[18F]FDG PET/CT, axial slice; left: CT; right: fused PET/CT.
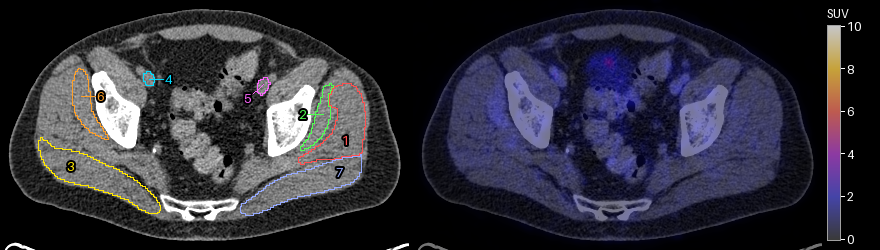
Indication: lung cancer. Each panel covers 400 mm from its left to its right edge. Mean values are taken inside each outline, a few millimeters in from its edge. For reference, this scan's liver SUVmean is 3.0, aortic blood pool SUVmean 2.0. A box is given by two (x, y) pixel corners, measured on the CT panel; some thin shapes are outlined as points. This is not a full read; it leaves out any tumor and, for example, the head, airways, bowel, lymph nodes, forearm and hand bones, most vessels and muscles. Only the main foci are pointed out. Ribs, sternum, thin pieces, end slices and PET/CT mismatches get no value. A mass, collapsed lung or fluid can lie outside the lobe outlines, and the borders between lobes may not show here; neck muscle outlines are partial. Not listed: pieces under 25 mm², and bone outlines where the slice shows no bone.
The slice passes through the pelvis.
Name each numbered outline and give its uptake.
1: left gluteus medius, SUVmean about 0.8
2: left gluteus minimus, SUVmean about 1.1
3: right gluteus maximus, SUVmean about 0.7
4: right external iliac vein
5: left external iliac vein
6: right gluteus minimus, SUVmean about 1.4
7: left gluteus maximus, SUVmean about 0.7
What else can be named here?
Left external iliac artery: (268, 73)-(276, 81)
Right external iliac artery: (135, 66)-(144, 75)
Right gluteus medius: (38, 74)-(85, 148); SUVmean about 0.8
Left iliopsoas: (268, 60)-(321, 101); SUVmean about 0.8
Right iliopsoas: (93, 51)-(142, 102); SUVmean about 0.8
Left ilium: (268, 85)-(313, 156); SUVmean about 1.1
Right ilium: (92, 71)-(139, 147); SUVmean about 1.1
Sacrum: (160, 194)-(237, 219); SUVmean about 0.6